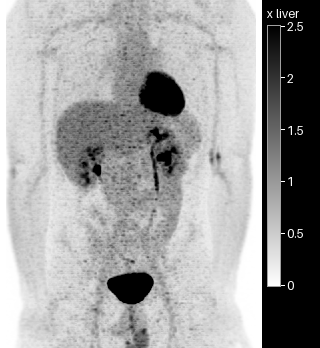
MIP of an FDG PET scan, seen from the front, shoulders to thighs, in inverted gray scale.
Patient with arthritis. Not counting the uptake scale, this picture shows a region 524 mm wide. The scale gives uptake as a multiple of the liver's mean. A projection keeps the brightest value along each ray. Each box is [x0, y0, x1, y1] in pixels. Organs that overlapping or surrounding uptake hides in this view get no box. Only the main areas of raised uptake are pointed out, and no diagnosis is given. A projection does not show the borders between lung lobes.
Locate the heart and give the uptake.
At [110, 57, 185, 120]; peak over 2.5 x liver, where the scale ends.
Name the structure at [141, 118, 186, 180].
Left kidney, peak over 2.5 x liver, where the scale ends.
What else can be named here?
Spleen: [158, 106, 202, 152]; projected value about 1.0 x the liver's mean
Liver: [54, 98, 177, 184]; projected value about 1.3 x the liver's mean
Urinary bladder: [106, 272, 154, 305]; peak over 2.5 x liver, where the scale ends
Right kidney: [69, 136, 111, 189]; peak over 2.5 x liver, where the scale ends